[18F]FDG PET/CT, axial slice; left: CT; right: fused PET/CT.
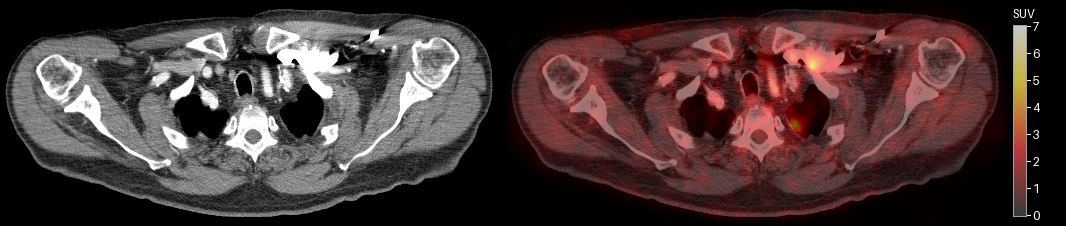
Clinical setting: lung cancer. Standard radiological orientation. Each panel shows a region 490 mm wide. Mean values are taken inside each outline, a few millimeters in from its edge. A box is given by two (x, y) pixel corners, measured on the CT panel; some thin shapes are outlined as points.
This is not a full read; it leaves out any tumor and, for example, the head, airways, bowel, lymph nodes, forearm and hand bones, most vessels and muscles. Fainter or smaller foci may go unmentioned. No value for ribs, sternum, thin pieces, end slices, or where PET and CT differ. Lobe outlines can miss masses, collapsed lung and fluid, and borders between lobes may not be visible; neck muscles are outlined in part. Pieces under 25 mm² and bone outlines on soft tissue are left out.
The slice passes through the thoracic inlet.
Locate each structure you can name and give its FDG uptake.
| Structure | Location | Uptake |
|---|---|---|
| left upper lobe | (281, 86)-(322, 136) | - |
| right upper lobe | (175, 97)-(225, 136) | SUVmean 0.6 |
| right thyroid lobe | (216, 65)-(222, 74) | - |
| left deep back muscles | (260, 148)-(294, 176) | SUVmean 0.9 |
| right deep back muscles | (212, 148)-(250, 176) | SUVmean 1.1 |
| left clavicle | (266, 27)-(301, 52) | SUVmean 1.6 |
| right clavicle | (186, 33)-(226, 58) | SUVmean 1.5 |
| left humerus | (412, 37)-(458, 88) | SUVmean 0.8 |
| right humerus | (36, 54)-(80, 103) | SUVmean 0.9 |
| left scapula | outline (408, 72) (419, 83) (430, 89) (431, 95) (413, 103) (403, 113) (395, 127) (371, 150) (354, 158) (345, 169) (341, 167) (351, 158) (365, 151) (394, 124) (399, 111) (399, 92) | SUVmean 1.2 |
| right scapula | outline (85, 85) (100, 103) (101, 117) (108, 131) (126, 147) (129, 144) (134, 152) (162, 162) (159, 168) (154, 169) (117, 141) (112, 141) (81, 112) (64, 109) | SUVmean 1.2 |
| vertebra | (224, 116)-(277, 159) | - |
| right ribs | (171, 79)-(193, 99) and (223, 118)-(235, 133) and (164, 128)-(187, 147) | - |
| left ribs | (308, 73)-(331, 98) and (270, 118)-(277, 130) and (321, 125)-(336, 144) | - |